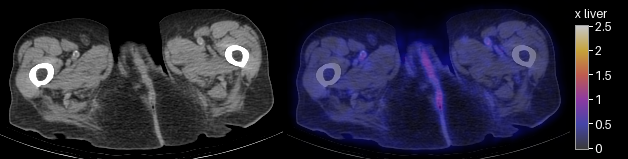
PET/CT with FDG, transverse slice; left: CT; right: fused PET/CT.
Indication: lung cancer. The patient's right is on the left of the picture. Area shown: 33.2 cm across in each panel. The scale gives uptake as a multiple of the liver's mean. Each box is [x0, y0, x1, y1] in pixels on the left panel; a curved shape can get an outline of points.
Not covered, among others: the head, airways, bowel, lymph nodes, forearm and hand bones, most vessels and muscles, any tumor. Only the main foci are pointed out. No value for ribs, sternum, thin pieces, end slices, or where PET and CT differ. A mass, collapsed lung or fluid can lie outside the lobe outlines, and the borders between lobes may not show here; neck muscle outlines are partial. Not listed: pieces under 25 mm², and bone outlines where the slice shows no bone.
Upper thighs.
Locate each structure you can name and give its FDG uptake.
| Structure | Location | Uptake |
|---|---|---|
| left gluteus maximus | [220, 90, 240, 111] | - |
| right gluteus maximus | [40, 100, 90, 125] | mean uptake 0.3 times the liver's |
| left femur | [225, 45, 248, 67] | mean uptake 0.3 times the liver's |
| right femur | [29, 63, 53, 85] | mean uptake 0.3 times the liver's |